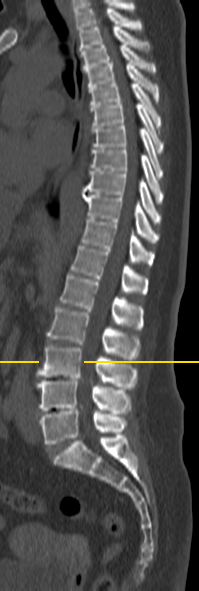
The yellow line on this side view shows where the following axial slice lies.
The line runs through the body of L3.
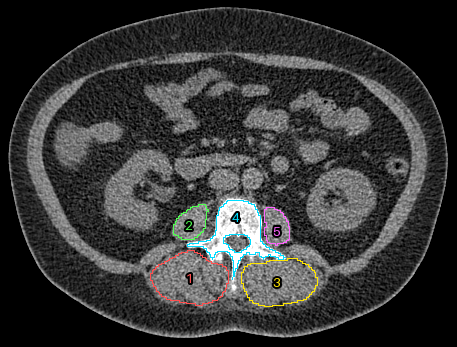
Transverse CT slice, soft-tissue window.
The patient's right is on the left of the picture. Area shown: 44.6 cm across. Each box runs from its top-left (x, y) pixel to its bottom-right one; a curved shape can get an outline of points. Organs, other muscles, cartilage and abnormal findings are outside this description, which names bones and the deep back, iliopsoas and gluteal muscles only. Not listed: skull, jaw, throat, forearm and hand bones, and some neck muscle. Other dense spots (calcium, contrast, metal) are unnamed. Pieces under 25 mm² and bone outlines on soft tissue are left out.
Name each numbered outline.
1: right paraspinal muscles
2: right psoas muscle
3: left paraspinal muscles
4: L3
5: left psoas muscle